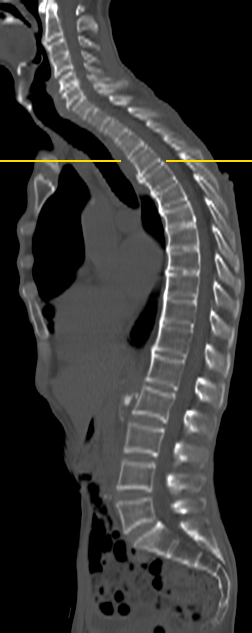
The yellow line on this side view shows where the following axial slice lies.
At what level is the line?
Level: T4.
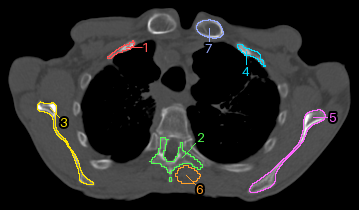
Transverse CT slice, bone window.
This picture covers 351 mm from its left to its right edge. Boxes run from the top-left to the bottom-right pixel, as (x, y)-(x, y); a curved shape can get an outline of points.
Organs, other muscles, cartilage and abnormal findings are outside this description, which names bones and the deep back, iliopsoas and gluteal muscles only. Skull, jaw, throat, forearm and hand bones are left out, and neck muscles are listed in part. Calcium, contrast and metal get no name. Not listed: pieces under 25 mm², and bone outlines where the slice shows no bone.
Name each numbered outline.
1: right 1st rib
2: T5 vertebra
3: right scapula
4: left 1st rib
5: left scapula
6: left deep back muscles
7: left clavicle
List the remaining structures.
T4 vertebra: (157, 107)-(188, 139)
Left 2nd rib: (278, 84)-(287, 96)
Left 3rd rib: (278, 111)-(285, 124)
Left 4th rib: (264, 139)-(274, 152)
Left 5th rib: (186, 137)-(210, 164) and (212, 162)-(251, 170)
Right 2nd rib: (81, 74)-(91, 89)
Right 3rd rib: (74, 102)-(79, 115)
Right 4th rib: (78, 131)-(86, 146)
Right 5th rib: (90, 159)-(111, 169) and (145, 134)-(156, 151)
Right clavicle: (147, 13)-(175, 34)
Right deep back muscles: (138, 165)-(165, 183)